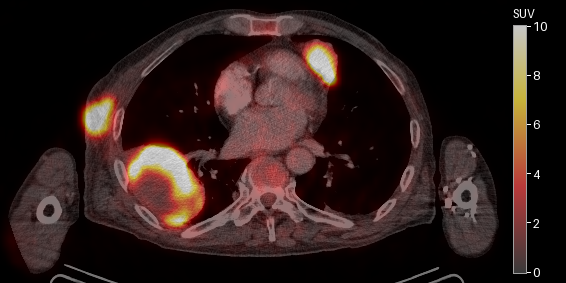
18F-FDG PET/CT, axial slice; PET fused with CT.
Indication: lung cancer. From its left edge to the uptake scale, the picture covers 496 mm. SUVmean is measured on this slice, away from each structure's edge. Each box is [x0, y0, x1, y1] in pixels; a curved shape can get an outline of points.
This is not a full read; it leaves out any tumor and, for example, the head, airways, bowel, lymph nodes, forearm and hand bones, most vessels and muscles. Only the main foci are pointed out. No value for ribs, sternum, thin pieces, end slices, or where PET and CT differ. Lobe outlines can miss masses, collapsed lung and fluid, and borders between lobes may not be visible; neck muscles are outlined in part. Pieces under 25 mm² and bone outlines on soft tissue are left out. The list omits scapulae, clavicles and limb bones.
Chest.
Lower lobe of the left lung, [296, 121, 410, 215], mean SUV 0.4. Lower lobe of the right lung [185, 156, 249, 223] and [146, 123, 227, 156]: mean SUV 0.7. Middle lobe of the right lung, [122, 35, 269, 162], mean SUV 0.4. Upper lobe of the left lung, [317, 36, 409, 137] and [297, 35, 312, 38], mean SUV 0.2. The upper lobe of the right lung is at [188, 35, 218, 43]. Heart muscle, [282, 75, 327, 115], mean SUV 0.8. Left atrium, [236, 104, 306, 148], mean SUV 1.3. Right atrium [211, 64, 253, 120]: mean SUV 1.4. Left ventricle: [274, 86, 304, 109]. The right ventricle is at [248, 47, 309, 78], mean SUV 1.2. Aorta, [287, 147, 313, 174] and [256, 87, 270, 103], mean SUV 1.3. Left paraspinal muscles [276, 218, 318, 242]: mean SUV 0.9. Right paraspinal muscles [217, 219, 266, 242]: mean SUV 0.7. Sternum: [245, 17, 283, 34]. Vertebrae (parts of two levels) at outline 260,186 279,187 284,200 302,216 298,222 287,212 271,208 277,196 267,191 258,198 264,209 259,209 242,225 236,225 237,212 250,202 253,187 and [267, 218, 275, 240]. Right ribs: [142, 44, 176, 74] and [113, 109, 124, 138] and [114, 159, 127, 189] and outline 240,185 248,190 249,198 231,219 192,237 183,237 185,230 228,208 239,197 and [134, 204, 161, 228]. Left ribs: [376, 59, 403, 92] and [410, 119, 419, 145] and [400, 166, 413, 189] and outline 292,181 294,192 302,201 323,212 349,219 353,225 349,228 334,225 302,213 286,196 286,188 and [374, 199, 395, 220].
Focal uptake in the chest, left of the midline, next to the upper lobe of the left lung and the right ventricle, at [304, 42, 339, 86]: peak above the display maximum of SUV 10. An area of increased uptake lies in the chest, right of the midline, next to the lower lobe of the right lung and the middle lobe of the right lung, covering [126, 140, 204, 229]; peak above the display maximum of SUV 10. There is a focus of increased uptake in the chest, right of the midline, next to a right rib (peak above the display maximum of SUV 10), at [80, 94, 116, 139].